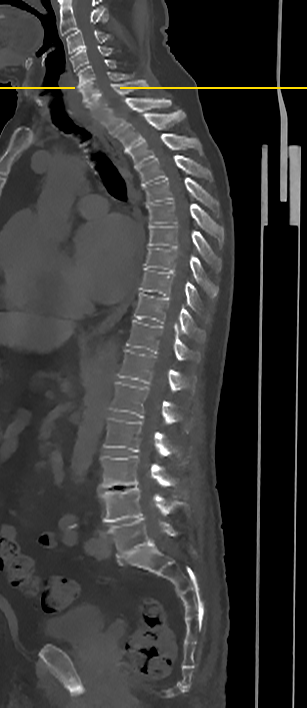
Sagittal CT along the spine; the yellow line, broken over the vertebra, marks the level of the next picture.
The slice is at C6.
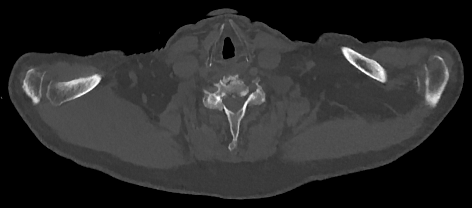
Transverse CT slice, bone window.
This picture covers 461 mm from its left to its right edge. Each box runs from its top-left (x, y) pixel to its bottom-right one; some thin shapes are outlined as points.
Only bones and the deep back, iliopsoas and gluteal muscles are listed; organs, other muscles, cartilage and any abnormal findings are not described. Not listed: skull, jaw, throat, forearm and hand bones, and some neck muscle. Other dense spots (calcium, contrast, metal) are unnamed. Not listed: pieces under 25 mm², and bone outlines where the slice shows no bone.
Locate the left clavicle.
Outline (337, 42) (351, 46) (378, 63) (387, 72) (388, 82) (382, 82) (352, 64) (340, 53).
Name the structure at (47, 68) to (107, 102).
Right clavicle.
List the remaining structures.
Right scapula: (19, 68) to (46, 118)
Left paraspinal muscles (part): (242, 120) to (272, 154)
Left scapula: (418, 56) to (451, 122)
Right paraspinal muscles (part): (190, 115) to (223, 154)
C6: (204, 77) to (261, 99) and (202, 95) to (220, 109)
Part of C7: outline (256, 89) (263, 90) (264, 100) (248, 103) (238, 126) (234, 148) (230, 149) (233, 135) (218, 100) (235, 113)